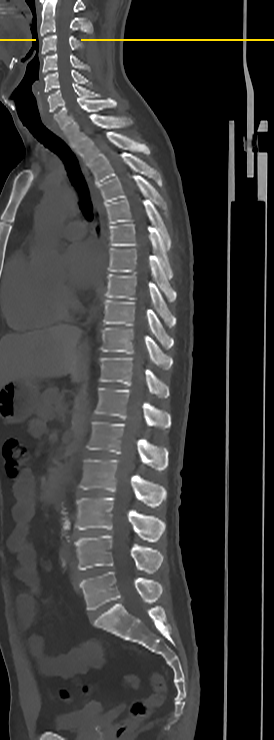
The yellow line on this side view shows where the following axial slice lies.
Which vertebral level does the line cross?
The line runs through the body of C3.
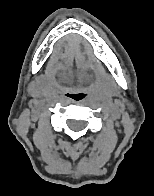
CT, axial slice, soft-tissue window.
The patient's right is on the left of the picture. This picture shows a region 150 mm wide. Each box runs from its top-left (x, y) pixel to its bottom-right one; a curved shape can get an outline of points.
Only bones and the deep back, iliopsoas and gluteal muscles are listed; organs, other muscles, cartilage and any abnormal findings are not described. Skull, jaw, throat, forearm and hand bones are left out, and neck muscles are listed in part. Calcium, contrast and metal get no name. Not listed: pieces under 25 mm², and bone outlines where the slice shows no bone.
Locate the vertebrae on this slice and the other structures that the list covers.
C3 vertebra: (49, 105) to (104, 143) and (48, 105) to (58, 110)